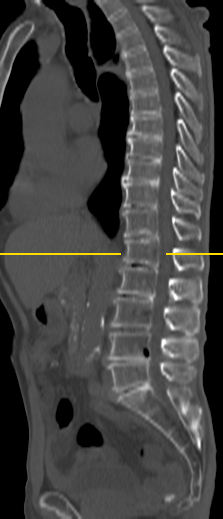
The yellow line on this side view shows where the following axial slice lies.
Level: L1.
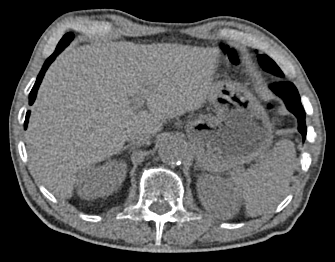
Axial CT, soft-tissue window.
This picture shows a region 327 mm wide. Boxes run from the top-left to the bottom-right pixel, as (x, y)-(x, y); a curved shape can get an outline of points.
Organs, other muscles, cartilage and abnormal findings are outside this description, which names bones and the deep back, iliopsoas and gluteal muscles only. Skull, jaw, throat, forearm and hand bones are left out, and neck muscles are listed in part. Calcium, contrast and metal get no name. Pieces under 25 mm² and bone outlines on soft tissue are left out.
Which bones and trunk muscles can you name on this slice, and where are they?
L1 vertebra at (132, 169)-(189, 245) and (118, 212)-(129, 217). Left 8th rib: (301, 96)-(312, 112). The left 9th rib is at (307, 127)-(314, 140). The left 10th rib is at (301, 153)-(309, 169). Left 11th rib: (276, 195)-(291, 211). Left 12th rib: (221, 224)-(243, 228). Right 8th rib at (25, 78)-(35, 92). Right 9th rib: (19, 107)-(26, 122). Right 10th rib at (19, 141)-(26, 160). The right 11th rib is at (39, 186)-(54, 200). Right 12th rib: (81, 215)-(100, 220). Left deep back muscles at (165, 220)-(221, 245). The right deep back muscles are at (99, 221)-(152, 242).